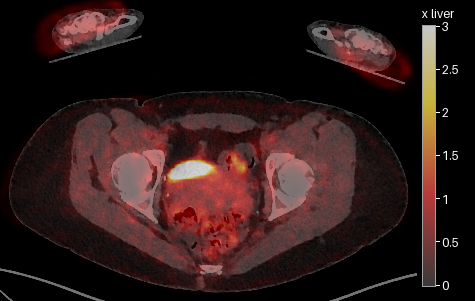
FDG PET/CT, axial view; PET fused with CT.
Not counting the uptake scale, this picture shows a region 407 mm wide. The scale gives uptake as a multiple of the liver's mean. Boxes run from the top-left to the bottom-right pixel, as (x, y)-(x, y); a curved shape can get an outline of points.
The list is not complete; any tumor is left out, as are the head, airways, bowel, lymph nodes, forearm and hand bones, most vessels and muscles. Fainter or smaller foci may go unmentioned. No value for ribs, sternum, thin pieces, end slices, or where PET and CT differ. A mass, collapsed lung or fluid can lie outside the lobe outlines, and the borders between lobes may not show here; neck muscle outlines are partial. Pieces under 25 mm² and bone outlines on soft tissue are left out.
Pelvis.
Urinary bladder at (183, 159)-(199, 170) and (200, 142)-(205, 151). Left external iliac or femoral artery at (273, 130)-(280, 137). Right external iliac or femoral artery: (150, 127)-(157, 136). Left external iliac or femoral vein at (261, 135)-(272, 151). Right external iliac or femoral vein: (156, 133)-(168, 145). The left gluteus maximus is at outline (349, 184) (348, 211) (340, 220) (252, 268) (239, 268) (244, 255) (272, 230) (328, 203), mean uptake 0.3 times the liver's. Right gluteus maximus, outline (76, 181) (180, 250) (186, 266) (176, 268) (84, 216) (73, 202) (72, 189), mean uptake 0.3 times the liver's. Left gluteus medius, (322, 135)-(351, 202), mean uptake 0.3 times the liver's. Right gluteus medius, (73, 129)-(95, 191), mean uptake 0.4 times the liver's. Left gluteus minimus at (313, 164)-(328, 197). The right gluteus minimus is at (95, 155)-(111, 189). The left iliopsoas is at (270, 123)-(312, 151), mean uptake 0.4 times the liver's. Right iliopsoas, (119, 117)-(152, 146), mean uptake 0.4 times the liver's. Left hip bone around the acetabulum, (265, 153)-(308, 220), mean uptake 0.4 times the liver's. Right hip bone around the acetabulum (121, 149)-(163, 220): mean uptake 0.5 times the liver's. The coccyx or lowest sacrum is at (201, 264)-(221, 273). Left femur, (279, 159)-(315, 196), mean uptake 0.2 times the liver's. Right femur, (110, 152)-(150, 193), mean uptake 0.3 times the liver's.
Increased uptake in or close to the urinary bladder lies at (168, 160)-(212, 179); peak over 3 x liver, where the scale ends. The bladder's area of uptake on PET is larger than its outline on the CT.